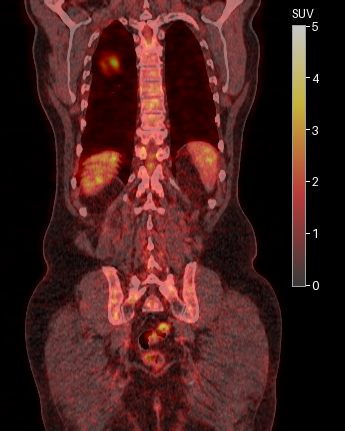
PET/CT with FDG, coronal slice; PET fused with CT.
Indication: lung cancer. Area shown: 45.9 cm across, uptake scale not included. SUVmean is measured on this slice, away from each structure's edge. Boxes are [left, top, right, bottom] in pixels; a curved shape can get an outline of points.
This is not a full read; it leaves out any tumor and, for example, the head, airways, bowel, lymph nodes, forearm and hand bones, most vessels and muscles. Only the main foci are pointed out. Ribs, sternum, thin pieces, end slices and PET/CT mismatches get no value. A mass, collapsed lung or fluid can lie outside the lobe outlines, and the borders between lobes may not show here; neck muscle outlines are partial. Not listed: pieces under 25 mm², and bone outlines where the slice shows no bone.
The plane lies in the back part of the trunk.
Anatomy and uptake:
Liver: [80, 152, 118, 196]; SUVmean 2.4
Left lower lobe: [165, 43, 217, 156]; SUVmean 0.6
Right lower lobe: [79, 64, 135, 181]; SUVmean 0.6
Left upper lobe: [165, 21, 202, 63]; SUVmean 0.5
Right upper lobe: [91, 21, 135, 89]; SUVmean 0.6
Spleen: [186, 141, 217, 192]; SUVmean 2.1
Left deep back muscles: [154, 195, 188, 267] and [150, 0, 167, 16]; SUVmean 0.9
Right deep back muscles: [117, 206, 145, 274] and [124, 0, 141, 18]; SUVmean 0.8
Left gluteus maximus: [193, 292, 265, 430]; SUVmean 0.6
Right gluteus maximus: [48, 307, 118, 430]; SUVmean 0.6
Left gluteus medius: [196, 264, 221, 321]; SUVmean 0.7
Right gluteus medius: [76, 270, 106, 325]; SUVmean 0.8
Left ilium: [182, 262, 198, 321]; SUVmean 1.7
Left ischium: [189, 380, 193, 385]
Right ilium: [102, 266, 121, 323]; SUVmean 1.9
Sacrum: [159, 285, 184, 318] and [121, 287, 144, 321] and [142, 296, 162, 310]; SUVmean 1.5
Left scapula: outline 226,0 241,1 233,7 220,28 224,39 228,69 228,80 224,91 227,71 222,39 218,28 213,23 202,20 202,17 209,21 217,21 222,14; SUVmean 1.0
Right scapula: outline 44,0 62,0 61,8 71,21 87,21 86,23 80,23 75,28 68,54 68,87 74,96 73,100 71,100 68,89 67,54 70,30 60,18 60,15 46,5; SUVmean 0.9
Vertebrae (parts of 17 levels): [143, 0, 148, 6] and [140, 11, 151, 20] and [148, 15, 164, 27] and [129, 19, 143, 29] and [138, 30, 159, 50] and [138, 51, 160, 65] and [140, 66, 161, 81] and [140, 81, 163, 96] and [140, 97, 164, 113] and [140, 114, 164, 128] and [140, 131, 163, 143] and [140, 146, 145, 158] and [156, 148, 164, 160] and [152, 165, 162, 192] and [138, 167, 147, 190] and [159, 184, 163, 196] and [136, 186, 140, 196] and [124, 193, 127, 200] and [138, 193, 158, 211] and [134, 208, 139, 213] and [159, 208, 164, 213] and [147, 216, 151, 228] and [148, 238, 153, 248] and [148, 255, 161, 269] and [141, 274, 170, 286] and [134, 275, 139, 284]; SUVmean 2.0
Right ribs: [119, 19, 126, 23] and [88, 34, 97, 46] and [133, 34, 138, 42] and [135, 47, 139, 55] and [84, 56, 90, 65] and [82, 71, 88, 80] and [81, 84, 88, 93] and [81, 101, 86, 110] and [80, 120, 85, 130] and [136, 127, 139, 134] and [77, 144, 80, 155] and [135, 146, 138, 155] and [129, 174, 134, 181] and [71, 178, 75, 188] and [79, 208, 85, 216]
Left ribs: outline 170,13 184,13 195,22 198,29 192,23 183,20 182,18 175,18 174,20 166,21 166,15 169,15 and [158, 30, 163, 38] and [200, 41, 207, 50] and [158, 45, 161, 53] and [207, 60, 212, 68] and [209, 77, 215, 85] and [213, 94, 217, 102] and [215, 116, 218, 126] and [218, 141, 222, 151] and [164, 146, 168, 156] and [219, 171, 224, 181] and [169, 178, 181, 192] and [209, 201, 215, 207]
Focal uptake in the right lung field, in or next to the right upper lobe, at [112, 60, 116, 65]: peak SUV 4.3 in this picture.